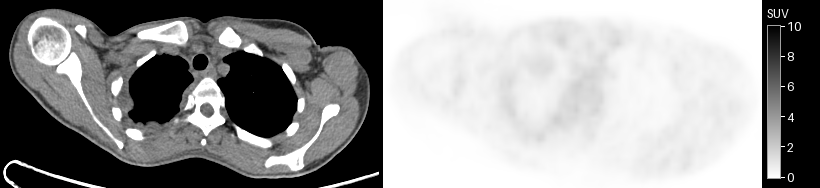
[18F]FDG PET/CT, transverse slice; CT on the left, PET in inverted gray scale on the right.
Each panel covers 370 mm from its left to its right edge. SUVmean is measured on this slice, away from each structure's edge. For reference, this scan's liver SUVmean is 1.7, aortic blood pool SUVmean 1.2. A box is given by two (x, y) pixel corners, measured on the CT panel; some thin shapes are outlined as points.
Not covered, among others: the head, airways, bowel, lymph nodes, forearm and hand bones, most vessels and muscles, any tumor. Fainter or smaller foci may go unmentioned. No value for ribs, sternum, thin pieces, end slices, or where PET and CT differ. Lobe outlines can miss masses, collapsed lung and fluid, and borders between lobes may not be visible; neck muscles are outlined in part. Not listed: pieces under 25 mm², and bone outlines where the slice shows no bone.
Thoracic level.
The left upper lobe is at (218, 52)-(295, 135), SUVmean 0.3, well below the liver. The right upper lobe is at (130, 55)-(192, 123), SUVmean 0.7, below the liver. The left deep back muscles are at (209, 127)-(235, 149), SUVmean 0.5. Right deep back muscles, (173, 125)-(200, 146), SUVmean 0.7. Left clavicle, (219, 27)-(241, 46), SUVmean 1.2. Right clavicle (137, 22)-(187, 44): SUVmean 1.1. Right humerus, (28, 18)-(71, 65), SUVmean 0.3. Left scapula, outline (328, 104) (336, 104) (338, 111) (323, 124) (305, 151) (300, 168) (266, 164) (270, 156) (286, 155) (307, 143) (317, 132) (323, 109), SUVmean 0.8. Right scapula, outline (71, 51) (80, 60) (81, 87) (93, 114) (121, 141) (121, 147) (94, 120) (68, 78) (57, 71) (58, 65) and (76, 26)-(85, 37), SUVmean 0.7. Vertebrae (parts of two levels), (193, 78)-(218, 94) and (185, 95)-(224, 134), SUVmean 1.1. The right ribs are at (138, 52)-(154, 66) and (112, 79)-(121, 95) and (113, 109)-(120, 120) and (127, 130)-(141, 138). Left ribs: (246, 45)-(261, 55) and (282, 65)-(294, 83) and (297, 99)-(303, 112) and (286, 123)-(298, 135) and (236, 129)-(271, 147).